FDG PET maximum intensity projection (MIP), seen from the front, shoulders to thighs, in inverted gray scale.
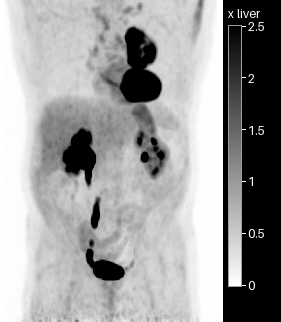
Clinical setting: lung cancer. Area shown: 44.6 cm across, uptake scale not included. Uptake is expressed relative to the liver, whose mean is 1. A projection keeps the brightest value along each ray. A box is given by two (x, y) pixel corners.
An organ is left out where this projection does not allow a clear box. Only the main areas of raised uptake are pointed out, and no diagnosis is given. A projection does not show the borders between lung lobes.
[{"structure": "heart", "location": "(89, 61)-(160, 107)", "uptake": "peak above 2.5 times the liver's mean, the top of the scale"}, {"structure": "liver", "location": "(37, 97)-(145, 182)", "uptake": "projected value about 1.1 x the liver's mean"}, {"structure": "right kidney", "location": "(55, 126)-(96, 182)", "uptake": "peak above 2.5 times the liver's mean, the top of the scale"}, {"structure": "left kidney", "location": "(130, 126)-(171, 182)", "uptake": "peak above 2.5 times the liver's mean, the top of the scale"}, {"structure": "urinary bladder", "location": "(85, 249)-(125, 282)", "uptake": "peak above 2.5 times the liver's mean, the top of the scale"}]
An area of increased uptake lies in the chest, left of the midline, covering (123, 26)-(156, 68); peak above 2.5 times the liver's mean, the top of the scale.
Further areas of uptake project over the abdomen or pelvis at (90, 199)-(100, 227); peak above 2.5 times the liver's mean, the top of the scale.